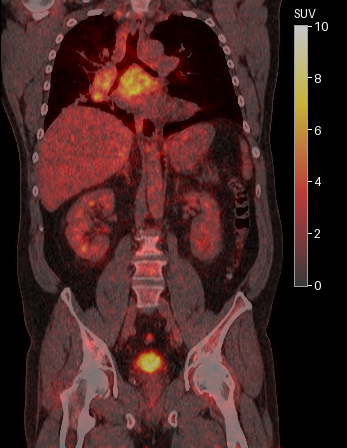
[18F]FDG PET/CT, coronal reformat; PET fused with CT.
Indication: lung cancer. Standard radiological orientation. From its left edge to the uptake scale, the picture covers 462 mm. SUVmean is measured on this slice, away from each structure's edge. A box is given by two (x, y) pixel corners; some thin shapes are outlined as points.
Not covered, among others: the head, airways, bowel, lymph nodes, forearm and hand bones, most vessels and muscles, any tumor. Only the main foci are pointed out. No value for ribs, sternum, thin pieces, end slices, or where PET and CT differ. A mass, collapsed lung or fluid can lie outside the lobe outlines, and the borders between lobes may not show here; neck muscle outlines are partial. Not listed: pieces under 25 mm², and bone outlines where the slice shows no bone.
The plane lies in the middle of the trunk.
Left adrenal at (176, 178)-(181, 190). Right adrenal: (121, 161)-(128, 181) and (116, 171)-(119, 175). Bladder (137, 356)-(159, 370): SUV up to 9.0 here. Left kidney, (183, 191)-(220, 260), mean SUV 2.1. Right kidney (65, 187)-(114, 260): mean SUV 2.6. Liver (35, 107)-(131, 211): mean SUV 2.6. Lower lobe of the left lung, outline (218, 88) (233, 90) (241, 125) (231, 117) (210, 117) (209, 119) (207, 117) (171, 132) (165, 138) (163, 136) (165, 126) (187, 122) (202, 110) (202, 107) (196, 102) (182, 97) (196, 96) (207, 90) (217, 90), mean SUV 0.5. Lower lobe of the right lung (49, 62)-(87, 106) and outline (115, 107) (119, 111) (123, 111) (123, 114) (131, 114) (134, 130) (131, 130) (129, 126) (125, 125) (119, 115) (115, 115) (113, 113) (115, 111) and (44, 109)-(59, 130) and (100, 103)-(110, 111): mean SUV 0.6. The upper lobe of the left lung is at (151, 15)-(231, 96), mean SUV 0.6. The upper lobe of the right lung is at (54, 15)-(116, 68), mean SUV 0.9. Pancreas, (204, 171)-(218, 183), mean SUV 1.1. Spleen at (240, 139)-(251, 179). Stomach with its contents, (167, 124)-(214, 171), mean SUV 2.1. Heart muscle: (178, 103)-(196, 115). Left atrium, (130, 79)-(168, 115), mean SUV 2.2. Aorta (146, 142)-(162, 218) and (143, 41)-(163, 57): mean SUV 2.0. Left iliac vein outline (159, 296) (162, 296) (168, 304) (172, 320) (175, 322) (181, 336) (180, 344) (177, 344) (174, 340) (169, 322) (160, 314) (157, 308): mean SUV 1.7. Right iliac vein (122, 300)-(135, 338): mean SUV 1.7. Pulmonary artery, (157, 56)-(176, 72), mean SUV 1.6. The left gluteus medius is at (240, 311)-(259, 376), mean SUV 0.9. Right gluteus medius (40, 300)-(69, 395): mean SUV 0.9. The left gluteus minimus is at (223, 321)-(242, 378), mean SUV 0.8. Right gluteus minimus, (60, 321)-(83, 383), mean SUV 0.9. Left iliopsoas muscle (168, 238)-(231, 344): mean SUV 0.8. The right iliopsoas muscle is at (75, 238)-(130, 342), mean SUV 0.8. The left iliac bone and acetabulum are at outline (237, 291) (242, 292) (250, 302) (250, 308) (238, 314) (231, 321) (223, 336) (218, 352) (222, 365) (206, 363) (200, 366) (194, 374) (193, 372) (191, 373) (189, 387) (185, 389) (184, 371) (188, 352) (218, 322) (223, 320) (232, 306), mean SUV 1.5. Left ischiopubic ramus (168, 411)-(176, 426): mean SUV 1.6. The right iliac bone and acetabulum are at outline (65, 287) (69, 287) (70, 299) (76, 314) (106, 345) (114, 367) (116, 396) (112, 395) (112, 386) (100, 374) (97, 372) (85, 372) (80, 368) (84, 357) (84, 341) (82, 340) (79, 324) (61, 297) (61, 292), mean SUV 1.5. The right ischiopubic ramus is at (126, 414)-(134, 428). Right clavicle at (82, 0)-(88, 1). Left femur, (193, 362)-(247, 447), mean SUV 0.9. Right femur (59, 367)-(107, 447): mean SUV 0.9. Right humerus (22, 0)-(54, 12): mean SUV 0.6. Right scapula at (32, 9)-(47, 20). The vertebrae (parts of four levels) are at (130, 0)-(149, 10) and (136, 236)-(159, 254) and (132, 261)-(165, 278) and (132, 285)-(163, 306), mean SUV 2.4. Right ribs at (87, 9)-(100, 14) and (66, 19)-(76, 25) and (56, 36)-(62, 42) and (49, 51)-(54, 59) and (46, 66)-(50, 72) and (44, 82)-(48, 89) and (41, 103)-(47, 115) and (37, 129)-(42, 140) and (33, 152)-(36, 162) and (33, 186)-(36, 194) and (39, 227)-(42, 230). The left ribs are at (183, 11)-(195, 18) and (205, 19)-(213, 25) and (218, 36)-(224, 42) and (223, 47)-(229, 53) and (227, 60)-(233, 66) and (232, 77)-(237, 85) and (237, 96)-(243, 106) and (243, 122)-(248, 132) and (252, 146)-(258, 156) and (256, 184)-(259, 196).
Increased uptake in or close to the right kidney lies at (80, 244)-(86, 250) and (89, 201)-(93, 205); highest among them: SUV up to 5.2 here.
An area of increased uptake lies in the chest, right of the midline, next to the left atrium, covering (93, 66)-(158, 100); SUV up to 7.4 here. A focus of increased uptake lies in the chest, right of the midline, at (120, 32)-(126, 38); SUV up to 4.9 here. Focal uptake in the lower chest or upper abdomen, near the midline, at (137, 126)-(140, 130): SUV up to 4.7 here. Focal uptake in the chest, right of the midline, at (120, 41)-(125, 50): SUV up to 4.0 here.